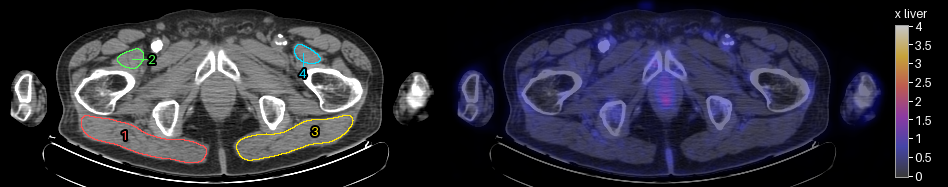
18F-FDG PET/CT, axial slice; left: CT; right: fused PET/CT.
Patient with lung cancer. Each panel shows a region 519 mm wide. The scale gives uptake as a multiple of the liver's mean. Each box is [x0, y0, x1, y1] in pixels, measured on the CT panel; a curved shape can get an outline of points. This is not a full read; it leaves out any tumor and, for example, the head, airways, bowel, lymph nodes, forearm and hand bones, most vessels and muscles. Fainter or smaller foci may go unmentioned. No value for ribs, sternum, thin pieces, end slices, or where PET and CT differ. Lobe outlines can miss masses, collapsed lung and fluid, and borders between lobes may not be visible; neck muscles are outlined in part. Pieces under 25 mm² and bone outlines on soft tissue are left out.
Pelvis.
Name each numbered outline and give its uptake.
1: right gluteus maximus, mean uptake 0.3 times the liver's
2: right iliopsoas, mean uptake 0.4 times the liver's
3: left gluteus maximus, mean uptake 0.2 times the liver's
4: left iliopsoas, mean uptake 0.3 times the liver's
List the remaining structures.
Right femoral artery: [152, 41, 160, 49]
Left ischium: [259, 96, 284, 129]; mean uptake 0.5 times the liver's
Left pubic bone: [217, 50, 240, 82]; mean uptake 0.6 times the liver's
Right ischium: [152, 100, 178, 135]; mean uptake 0.6 times the liver's
Right pubic bone: [195, 51, 214, 83]; mean uptake 0.8 times the liver's
Left femur: [303, 67, 361, 111]; mean uptake 0.2 times the liver's
Right femur: [75, 69, 134, 114]; mean uptake 0.2 times the liver's